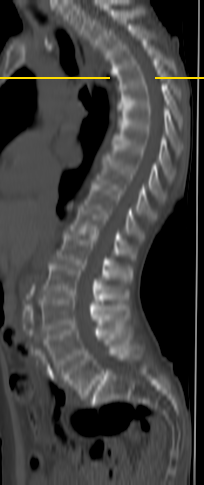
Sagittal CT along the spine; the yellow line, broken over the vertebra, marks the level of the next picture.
The line crosses the T5 vertebral body.
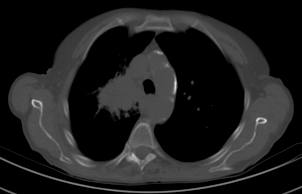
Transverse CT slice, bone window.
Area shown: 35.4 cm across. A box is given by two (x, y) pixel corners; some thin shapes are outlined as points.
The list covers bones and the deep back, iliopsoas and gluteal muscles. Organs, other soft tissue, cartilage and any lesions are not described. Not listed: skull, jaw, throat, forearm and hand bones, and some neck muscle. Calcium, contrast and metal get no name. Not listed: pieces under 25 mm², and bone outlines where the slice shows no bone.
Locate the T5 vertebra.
At (129, 122)-(153, 148) and (128, 155)-(155, 169).
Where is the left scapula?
Outline (258, 117) (263, 117) (266, 119) (266, 121) (264, 123) (260, 123) (257, 125) (255, 129) (254, 137) (249, 143) (243, 146) (240, 149) (234, 151) (227, 158) (226, 162) (230, 168) (228, 169) (216, 169) (212, 171) (209, 170) (212, 166) (219, 164) (231, 151) (238, 149) (251, 139) (254, 133) (255, 121).
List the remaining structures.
Right scapula: outline (33, 99) (42, 102) (42, 125) (56, 141) (62, 153) (72, 160) (71, 163) (60, 158) (58, 146) (40, 126) (40, 111) (33, 106) (31, 102)
Right 4th rib: (65, 131)-(73, 145)
Right deep back muscles: (116, 163)-(137, 175)
Right 6th rib: (111, 145)-(129, 165)
Left 2nd rib: (194, 21)-(219, 47)
Part of T6: (129, 153)-(136, 157)
Left deep back muscles: (146, 160)-(167, 173)
Right 2nd rib: (83, 18)-(122, 59)
Right 5th rib: (76, 156)-(93, 166)
Sternum: (137, 18)-(173, 30)
Left 6th rib: (153, 145)-(162, 156)
Left 4th rib: (233, 124)-(243, 139)
Right 3rd rib: (64, 102)-(67, 117)
Left 3rd rib: (245, 93)-(248, 109)
Left 5th rib: (206, 149)-(226, 164)